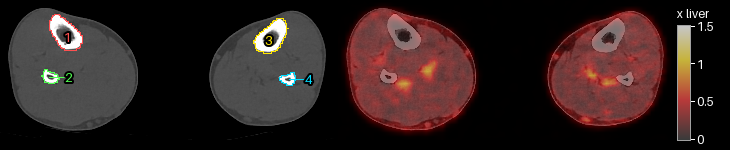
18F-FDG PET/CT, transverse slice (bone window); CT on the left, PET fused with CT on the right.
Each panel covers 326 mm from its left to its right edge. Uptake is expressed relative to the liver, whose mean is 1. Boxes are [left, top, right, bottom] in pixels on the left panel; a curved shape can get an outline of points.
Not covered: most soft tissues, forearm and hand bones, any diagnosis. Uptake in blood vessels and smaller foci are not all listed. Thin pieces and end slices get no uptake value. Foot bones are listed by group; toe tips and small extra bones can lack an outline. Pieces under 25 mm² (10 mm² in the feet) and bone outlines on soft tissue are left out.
The slice passes through the lower legs.
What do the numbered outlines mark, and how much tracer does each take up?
1: right tibia, mean uptake 0.1 times the liver's
2: right fibula
3: left tibia, mean uptake 0.1 times the liver's
4: left fibula
There is a focus of increased uptake in the right lower leg, next to the right fibula (peak uptake 0.9 times the liver's mean), at [61, 82, 69, 86]. A blood vessel, other physiologic uptake, inflammation or a lesion can look like this.